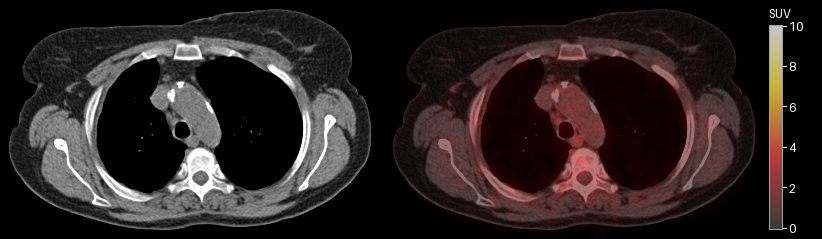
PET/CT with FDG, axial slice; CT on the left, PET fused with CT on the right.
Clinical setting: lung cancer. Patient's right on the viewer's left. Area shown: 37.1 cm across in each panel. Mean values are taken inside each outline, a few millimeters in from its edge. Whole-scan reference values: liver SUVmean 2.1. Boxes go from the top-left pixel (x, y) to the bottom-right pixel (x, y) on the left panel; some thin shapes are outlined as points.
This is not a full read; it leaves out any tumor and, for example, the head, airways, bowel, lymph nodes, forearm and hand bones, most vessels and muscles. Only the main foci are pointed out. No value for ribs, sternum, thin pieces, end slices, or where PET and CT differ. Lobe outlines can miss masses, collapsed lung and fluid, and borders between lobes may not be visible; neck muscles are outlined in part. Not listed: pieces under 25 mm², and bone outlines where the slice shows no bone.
The slice passes through the chest.
Left lower lobe, (221, 164) to (283, 187), SUVmean 0.6, well below the liver. Left upper lobe (198, 58) to (301, 172): SUVmean 0.5, well below the liver. Right upper lobe (98, 59) to (184, 191): SUVmean 0.5, well below the liver. The aorta is at (175, 85) to (220, 146), SUVmean 1.7, below the liver. Left deep back muscles (205, 192) to (234, 209): SUVmean 1.2. The right deep back muscles are at (167, 192) to (198, 211), SUVmean 1.0. Left scapula at outline (329, 114) (335, 120) (327, 132) (324, 154) (310, 175) (307, 185) (301, 187) (322, 153) (325, 117). Right scapula: outline (56, 139) (65, 142) (70, 165) (92, 191) (107, 202) (105, 204) (93, 202) (93, 193) (70, 169) (66, 154) (54, 144). Sternum: (175, 44) to (201, 59). The vertebrae (parts of two levels) are at (190, 148) to (211, 157) and outline (193, 155) (199, 159) (206, 159) (205, 155) (212, 158) (212, 177) (228, 185) (229, 192) (210, 187) (201, 198) (189, 187) (172, 191) (173, 185) (189, 175) (189, 158). The right ribs are at (132, 53) to (148, 63) and (85, 93) to (100, 143) and (180, 165) to (185, 175) and outline (98, 167) (122, 187) (151, 198) (133, 200) (124, 197) (105, 181). Left ribs at (229, 51) to (241, 57) and (269, 65) to (294, 86) and outline (306, 115) (308, 115) (309, 135) (305, 154) (297, 169) (286, 181) (292, 174) (293, 164) (301, 149) (304, 116) and (214, 165) to (222, 178).